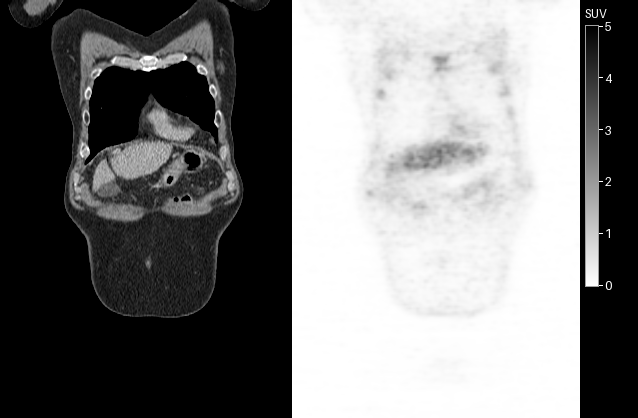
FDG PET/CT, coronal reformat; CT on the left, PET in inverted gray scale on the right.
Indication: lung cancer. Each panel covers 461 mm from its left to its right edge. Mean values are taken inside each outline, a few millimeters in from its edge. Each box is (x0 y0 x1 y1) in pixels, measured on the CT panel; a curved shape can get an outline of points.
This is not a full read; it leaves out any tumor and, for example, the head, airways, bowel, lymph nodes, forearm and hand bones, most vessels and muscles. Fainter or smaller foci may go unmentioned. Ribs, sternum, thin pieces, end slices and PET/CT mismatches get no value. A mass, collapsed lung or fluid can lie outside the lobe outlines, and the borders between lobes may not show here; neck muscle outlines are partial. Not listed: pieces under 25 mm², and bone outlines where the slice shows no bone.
The plane lies in the front part of the trunk.
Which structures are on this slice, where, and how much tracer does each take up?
Structures:
- Gallbladder: (97 184 119 196); SUVmean about 0.7
- Liver: (110 142 171 179) and (92 161 114 190); SUVmean about 1.7
- Right middle lobe: (87 101 143 160); SUVmean about 0.2
- Left upper lobe: (149 62 215 134); SUVmean about 0.3
- Right upper lobe: (90 67 148 106); SUVmean about 0.3
- Stomach: (160 150 203 185); SUVmean about 0.6
- Myocardium: (185 124 194 134)
- Right ventricle: (148 107 188 141); SUVmean about 0.9
- Sternum: (139 56 157 70)
- Right ribs: (92 69 100 76) and (85 88 91 98) and (83 112 89 123) and (80 144 87 156)
- Left ribs: (196 66 206 74) and (209 86 215 96) and (214 111 221 126)